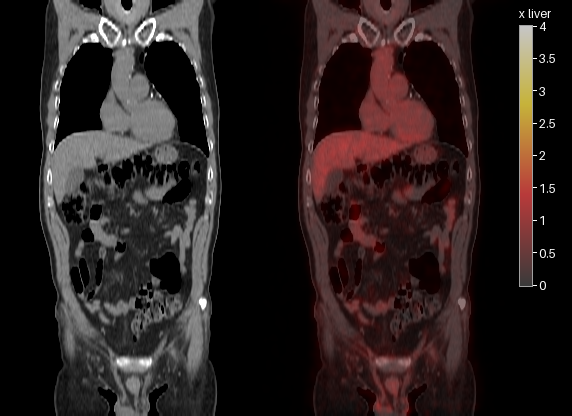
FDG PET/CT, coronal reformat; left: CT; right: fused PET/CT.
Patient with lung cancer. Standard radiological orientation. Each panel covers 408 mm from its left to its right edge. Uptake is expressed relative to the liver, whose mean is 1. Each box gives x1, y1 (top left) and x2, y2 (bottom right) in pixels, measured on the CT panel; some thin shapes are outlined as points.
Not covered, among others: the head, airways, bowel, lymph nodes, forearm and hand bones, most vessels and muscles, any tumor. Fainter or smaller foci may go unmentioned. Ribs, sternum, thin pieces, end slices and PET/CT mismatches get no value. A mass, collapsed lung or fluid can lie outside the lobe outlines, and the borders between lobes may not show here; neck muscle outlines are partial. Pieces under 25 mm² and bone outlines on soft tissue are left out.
The plane lies in the middle of the trunk.
The gallbladder is at x1=65 y1=166 x2=83 y2=193, about 0.3 x liver. Liver, x1=53 y1=131 x2=146 y2=202, mean uptake on this slice 1.0 times the whole liver's mean. Lower lobe of the left lung at x1=182 y1=131 x2=208 y2=155. Lower lobe of the right lung: x1=55 y1=138 x2=61 y2=146. The middle lobe of the right lung is at x1=56 y1=88 x2=105 y2=137, about 0.2 x liver. Upper lobe of the left lung x1=140 y1=41 x2=204 y2=133: about 0.2 x liver. Upper lobe of the right lung x1=60 y1=44 x2=111 y2=90: about 0.2 x liver. Stomach with its contents x1=154 y1=144 x2=178 y2=165: about 0.6 x liver. Left lobe of the thyroid at x1=126 y1=9 x2=135 y2=24. Right lobe of the thyroid at x1=116 y1=0 x2=126 y2=21. The heart muscle is at outline 141,100 159,100 160,103 165,103 168,106 176,119 176,130 170,140 159,140 158,143 150,143 149,140 139,140 136,134 133,133 131,116 135,116 140,130 144,134 148,134 149,138 165,138 166,134 171,130 171,119 168,113 164,112 164,109 160,108 159,105 141,108, about 0.8 x liver. Right atrium, x1=100 y1=91 x2=126 y2=133, about 0.7 x liver. The left ventricle is at x1=133 y1=106 x2=170 y2=137, about 0.8 x liver. Right ventricle: x1=125 y1=113 x2=132 y2=130. Aorta x1=111 y1=56 x2=134 y2=108: about 0.8 x liver. Pulmonary trunk x1=130 y1=75 x2=148 y2=99: about 0.8 x liver. The left iliopsoas muscle is at x1=188 y1=319 x2=195 y2=334. Left pubic bone near the pubic tubercle at x1=140 y1=360 x2=150 y2=365. Left iliac bone at x1=200 y1=300 x2=206 y2=309. Right pubic bone near the pubic tubercle at x1=117 y1=360 x2=128 y2=365. Left clavicle x1=136 y1=19 x2=154 y2=46: about 0.3 x liver. Right clavicle x1=99 y1=19 x2=119 y2=46: about 0.3 x liver. Right ribs: x1=84 y1=34 x2=96 y2=43 and x1=74 y1=47 x2=77 y2=52 and x1=61 y1=66 x2=65 y2=74 and x1=55 y1=81 x2=60 y2=90 and x1=55 y1=97 x2=58 y2=108 and x1=54 y1=116 x2=58 y2=127 and x1=49 y1=141 x2=53 y2=152 and x1=48 y1=169 x2=51 y2=184. Left ribs: x1=156 y1=34 x2=170 y2=40 and x1=179 y1=44 x2=184 y2=49 and x1=191 y1=63 x2=196 y2=68 and x1=196 y1=78 x2=202 y2=87 and x1=201 y1=97 x2=205 y2=105 and x1=204 y1=116 x2=207 y2=127 and x1=207 y1=141 x2=211 y2=149 and x1=208 y1=169 x2=211 y2=180.